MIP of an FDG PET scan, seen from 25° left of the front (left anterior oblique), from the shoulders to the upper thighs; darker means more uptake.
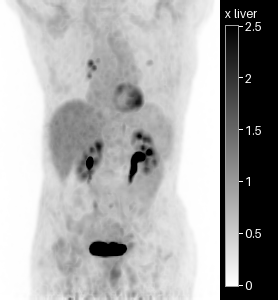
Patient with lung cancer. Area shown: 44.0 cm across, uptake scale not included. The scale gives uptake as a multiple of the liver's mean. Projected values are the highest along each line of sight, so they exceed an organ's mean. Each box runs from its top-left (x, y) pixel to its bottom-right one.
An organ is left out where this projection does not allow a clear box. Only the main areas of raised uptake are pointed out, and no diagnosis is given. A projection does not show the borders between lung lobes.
Heart (83, 69) to (146, 118): up to 2.3 x liver. Liver, (47, 95) to (120, 178), around 1.1 on the scale as projected. The left kidney is at (127, 127) to (162, 178), peak above the display maximum of 2.5 x liver. Right kidney (74, 139) to (106, 183): peak above the display maximum of 2.5 x liver. The bladder is at (87, 239) to (127, 258), peak above the display maximum of 2.5 x liver.
Focal uptake in the chest, right of the midline, at (87, 59) to (94, 68): up to 2.0 x liver.